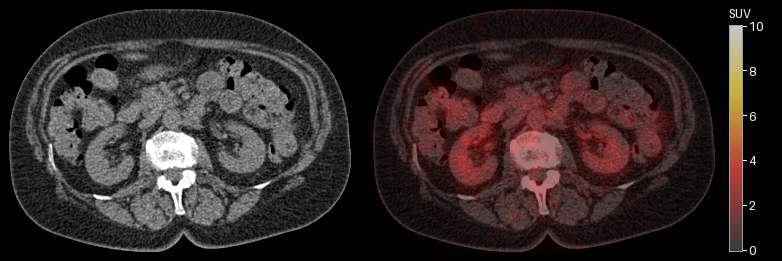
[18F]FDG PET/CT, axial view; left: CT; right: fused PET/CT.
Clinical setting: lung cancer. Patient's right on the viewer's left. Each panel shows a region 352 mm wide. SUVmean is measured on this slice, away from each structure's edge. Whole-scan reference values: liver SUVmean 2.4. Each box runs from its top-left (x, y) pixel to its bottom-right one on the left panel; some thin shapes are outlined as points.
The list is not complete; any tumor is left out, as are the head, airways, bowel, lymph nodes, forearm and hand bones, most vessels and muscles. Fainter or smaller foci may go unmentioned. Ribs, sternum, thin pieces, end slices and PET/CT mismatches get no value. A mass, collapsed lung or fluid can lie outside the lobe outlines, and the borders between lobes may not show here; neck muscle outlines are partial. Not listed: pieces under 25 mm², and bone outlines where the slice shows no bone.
The slice passes through the abdomen.
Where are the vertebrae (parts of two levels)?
At (146, 132) to (196, 157) and (183, 170) to (194, 183) and (155, 176) to (164, 189) and (163, 178) to (190, 214).
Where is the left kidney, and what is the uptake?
At (218, 121) to (265, 172); SUVmean 2.1, similar to the liver.
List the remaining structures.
Liver: (126, 53) to (144, 60)
Pancreas: (138, 85) to (174, 114); SUVmean 1.5, below the liver
Right psoas: (138, 152) to (148, 177)
Inferior vena cava: (140, 115) to (157, 126)
Aorta: (162, 110) to (181, 127); SUVmean 1.9, below the liver
Right deep back muscles: (105, 193) to (171, 226); SUVmean 0.7
Right ribs: (49, 144) to (54, 167) and (94, 195) to (110, 198)
Right kidney: (85, 124) to (133, 184); SUVmean 2.3, similar to the liver
Left deep back muscles: (185, 184) to (248, 223); SUVmean 0.6
Left rib: (255, 181) to (270, 187)
Stomach: (143, 65) to (165, 78)
Left psoas: (198, 144) to (210, 167)